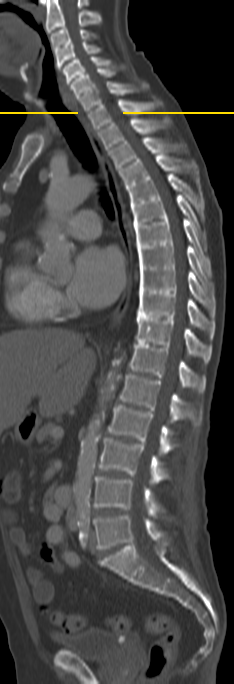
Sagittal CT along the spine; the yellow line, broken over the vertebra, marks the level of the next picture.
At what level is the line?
The slice is at T1.
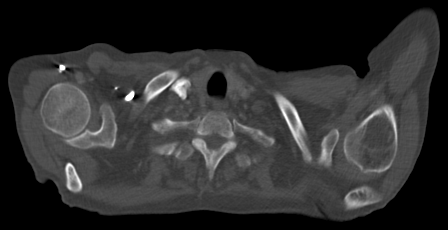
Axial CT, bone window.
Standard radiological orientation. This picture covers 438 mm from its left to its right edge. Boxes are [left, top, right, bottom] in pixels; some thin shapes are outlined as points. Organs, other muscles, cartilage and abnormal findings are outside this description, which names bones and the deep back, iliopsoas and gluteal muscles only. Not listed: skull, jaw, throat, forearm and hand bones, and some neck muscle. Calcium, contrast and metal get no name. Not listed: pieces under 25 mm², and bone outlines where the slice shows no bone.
| Structure | Location |
|---|---|
| T1 vertebra | [192, 116, 236, 180] |
| part of T2 | [175, 143, 193, 158] and [235, 155, 250, 166] |
| left 1st rib | outline 234,120 245,127 259,130 269,138 273,138 273,143 267,146 263,145 262,142 254,139 248,133 236,129 |
| right 1st rib | [152, 119, 190, 132] |
| right 2nd rib | [155, 144, 176, 154] |
| left clavicle | outline 276,94 284,97 295,109 317,165 304,158 |
| right clavicle | [142, 71, 186, 108] |
| left humerus | [343, 103, 397, 173] |
| right humerus | [40, 82, 90, 138] |
| left scapula | [345, 185, 380, 208] and [316, 129, 339, 168] |
| right scapula | [63, 105, 116, 148] and [64, 162, 81, 191] |
| left deep back muscles | [217, 159, 242, 188] |
| right deep back muscles | [175, 155, 202, 186] |